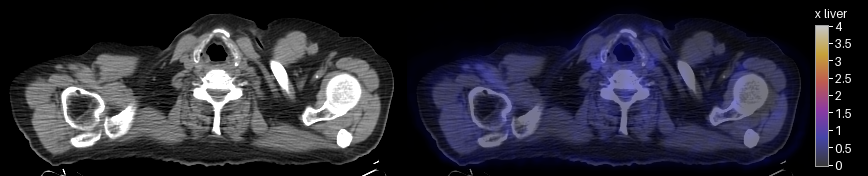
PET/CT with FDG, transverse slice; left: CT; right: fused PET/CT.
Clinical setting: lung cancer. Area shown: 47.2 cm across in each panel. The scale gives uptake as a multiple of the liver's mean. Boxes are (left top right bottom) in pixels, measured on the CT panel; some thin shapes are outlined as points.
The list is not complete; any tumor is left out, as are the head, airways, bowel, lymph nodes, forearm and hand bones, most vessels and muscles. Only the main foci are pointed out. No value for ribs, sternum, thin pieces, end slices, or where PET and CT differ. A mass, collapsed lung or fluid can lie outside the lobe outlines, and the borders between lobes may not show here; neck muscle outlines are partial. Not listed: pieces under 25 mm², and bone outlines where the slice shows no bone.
The slice passes through the middle of the neck.
The left deep back muscles (part) are at (223 106 246 135), mean uptake 0.4 times the liver's. Right deep back muscles (part), (182 103 208 130), mean uptake 0.4 times the liver's. Left clavicle: (272 62 288 90). The right clavicle is at (104 109 131 136), mean uptake 0.2 times the liver's. The left humerus is at (326 74 361 114), mean uptake 0.2 times the liver's. The right humerus is at (62 87 103 130), mean uptake 0.2 times the liver's. Left scapula (303 101 341 124) and (337 129 352 146): mean uptake 0.4 times the liver's. Right scapula (72 123 101 146): mean uptake 0.2 times the liver's. Cervical vertebrae (parts of three levels) (210 70 224 74) and (193 74 246 112) and (212 112 219 134): mean uptake 0.5 times the liver's.